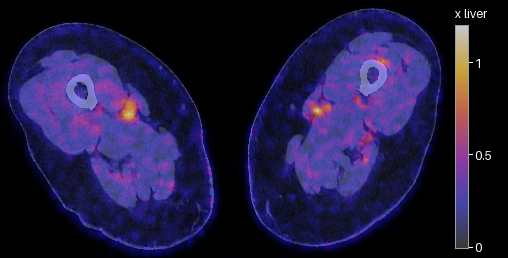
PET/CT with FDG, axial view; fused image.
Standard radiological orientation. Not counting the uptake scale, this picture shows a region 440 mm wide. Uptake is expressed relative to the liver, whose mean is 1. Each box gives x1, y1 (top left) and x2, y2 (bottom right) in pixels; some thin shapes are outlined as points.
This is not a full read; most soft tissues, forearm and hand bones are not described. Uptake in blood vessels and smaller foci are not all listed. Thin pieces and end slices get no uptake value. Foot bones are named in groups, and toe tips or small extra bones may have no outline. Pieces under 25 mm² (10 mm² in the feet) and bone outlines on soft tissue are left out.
Thigh level.
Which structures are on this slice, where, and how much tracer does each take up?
Structures:
Left femur: x1=360 y1=57 x2=387 y2=93; about 0.2 x liver
Right femur: x1=65 y1=73 x2=97 y2=109; about 0.2 x liver